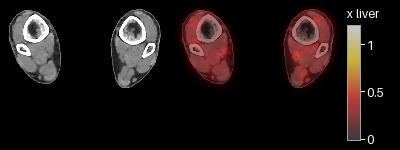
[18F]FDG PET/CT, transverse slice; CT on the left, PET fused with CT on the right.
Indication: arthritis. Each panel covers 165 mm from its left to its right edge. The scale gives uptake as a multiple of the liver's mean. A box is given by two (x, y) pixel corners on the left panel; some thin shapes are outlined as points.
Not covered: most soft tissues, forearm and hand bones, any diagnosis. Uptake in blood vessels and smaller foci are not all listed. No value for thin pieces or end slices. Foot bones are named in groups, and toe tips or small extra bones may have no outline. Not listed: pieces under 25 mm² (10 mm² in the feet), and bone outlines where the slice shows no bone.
The slice passes through the lower legs.
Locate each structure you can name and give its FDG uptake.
On this slice:
- Left fibula: (142, 43)-(155, 57)
- Right fibula: (16, 43)-(29, 55)
- Left tibia: (119, 17)-(146, 45); mean uptake 0.1 times the liver's
- Right tibia: (22, 15)-(49, 43); mean uptake 0.1 times the liver's